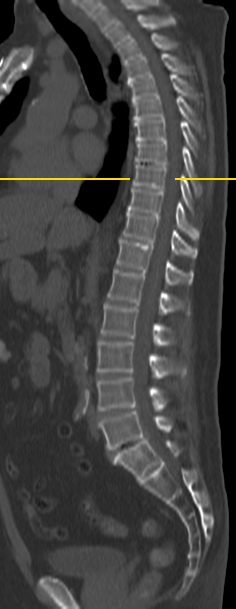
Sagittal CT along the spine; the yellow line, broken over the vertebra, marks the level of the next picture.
The line crosses the T9 vertebral body.
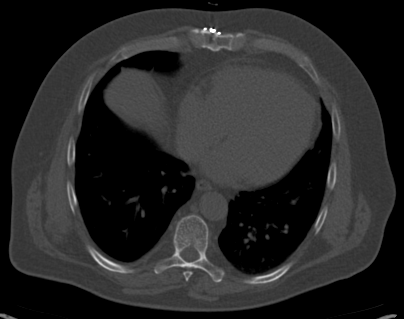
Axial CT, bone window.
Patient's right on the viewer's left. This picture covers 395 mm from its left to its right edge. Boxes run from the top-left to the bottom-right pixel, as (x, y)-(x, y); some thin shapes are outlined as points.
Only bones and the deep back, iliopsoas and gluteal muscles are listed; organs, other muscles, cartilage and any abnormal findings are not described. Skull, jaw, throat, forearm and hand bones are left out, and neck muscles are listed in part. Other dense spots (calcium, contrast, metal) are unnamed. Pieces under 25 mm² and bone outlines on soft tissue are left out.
The part of T8 is at (183, 271)-(192, 279). The T9 vertebra is at outline (186, 216) (198, 216) (205, 223) (207, 247) (204, 255) (221, 271) (219, 281) (193, 266) (171, 266) (159, 273) (154, 272) (157, 262) (176, 252) (174, 234) (177, 223). The left 5th rib is at (300, 61)-(319, 84). The left 6th rib is at (333, 108)-(339, 141). The left 7th rib is at (327, 163)-(335, 190). Left 8th rib at (314, 207)-(326, 235). The left 9th rib is at outline (290, 264) (286, 272) (272, 281) (243, 283) (243, 280) (265, 276). Right 5th rib: (115, 55)-(124, 61). Right 6th rib at (79, 77)-(92, 113). Right 7th rib at (68, 139)-(75, 166). Right 8th rib: (68, 182)-(76, 215). Right 9th rib: outline (88, 247) (105, 259) (129, 268) (133, 272) (116, 272) (106, 269) (97, 263). The sternum is at (199, 32)-(235, 50). Left deep back muscles at (191, 273)-(236, 295). The right deep back muscles are at (137, 270)-(181, 287).